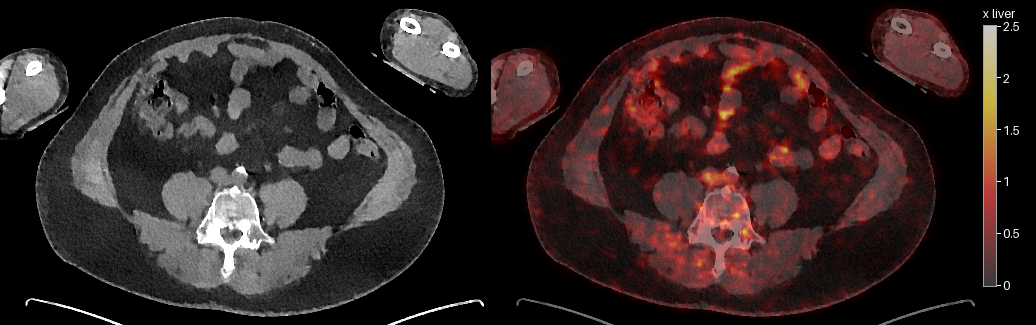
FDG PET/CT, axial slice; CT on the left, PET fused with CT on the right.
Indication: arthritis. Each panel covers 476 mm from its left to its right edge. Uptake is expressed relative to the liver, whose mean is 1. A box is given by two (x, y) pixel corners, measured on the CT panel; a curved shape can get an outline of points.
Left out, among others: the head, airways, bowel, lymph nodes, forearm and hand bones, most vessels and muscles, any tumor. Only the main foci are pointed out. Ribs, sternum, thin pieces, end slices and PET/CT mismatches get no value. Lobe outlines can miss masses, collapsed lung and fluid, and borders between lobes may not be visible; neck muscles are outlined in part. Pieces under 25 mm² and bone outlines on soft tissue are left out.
Abdominal level.
| Structure | Location | Uptake |
|---|---|---|
| aorta | (235, 171)-(243, 181) | - |
| inferior vena cava | (210, 168)-(229, 184) | mean uptake 1.2 times the liver's |
| left deep back muscles | (237, 241)-(308, 292) | mean uptake 0.3 times the liver's |
| right deep back muscles | (160, 235)-(222, 285) | mean uptake 0.6 times the liver's |
| left psoas | (261, 181)-(303, 225) | mean uptake 0.2 times the liver's |
| right psoas | (166, 173)-(210, 219) | mean uptake 0.2 times the liver's |
| vertebra | (196, 188)-(272, 277) | mean uptake 0.6 times the liver's |